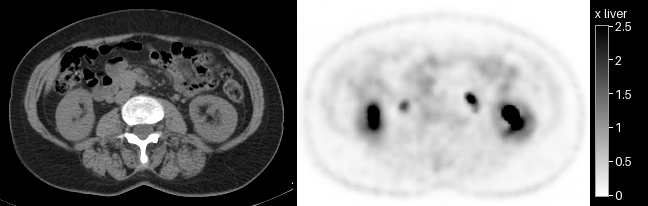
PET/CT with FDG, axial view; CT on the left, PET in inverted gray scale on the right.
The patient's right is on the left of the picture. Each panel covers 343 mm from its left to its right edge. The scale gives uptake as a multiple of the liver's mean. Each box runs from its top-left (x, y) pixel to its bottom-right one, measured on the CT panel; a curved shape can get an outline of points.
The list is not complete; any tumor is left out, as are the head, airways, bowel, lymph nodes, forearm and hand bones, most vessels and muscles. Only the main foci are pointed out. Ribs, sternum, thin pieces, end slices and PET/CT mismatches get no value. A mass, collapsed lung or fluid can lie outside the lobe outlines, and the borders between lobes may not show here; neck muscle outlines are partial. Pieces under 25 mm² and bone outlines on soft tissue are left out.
The slice passes through the abdomen.
Left kidney (189, 95) to (236, 141): about 1.4 x liver. The right kidney is at (55, 89) to (94, 140). The liver is at (44, 69) to (57, 93). The aorta is at (121, 80) to (135, 90). IVC: (114, 90) to (129, 103). Left paraspinal muscles (149, 141) to (201, 178): about 0.3 x liver. The right paraspinal muscles are at (85, 144) to (137, 177), about 0.3 x liver. Left psoas muscle, (166, 104) to (184, 131), about 0.4 x liver. Right psoas muscle, (97, 109) to (119, 135), about 0.4 x liver. Vertebra: (122, 96) to (162, 125) and outline (126, 134) (133, 135) (141, 141) (150, 135) (157, 136) (155, 142) (150, 141) (146, 144) (144, 148) (144, 161) (141, 159) (140, 147) (136, 143) (130, 142).
On PET there is increased uptake at (204, 105) to (226, 131), in or next to the left kidney (peak above the display maximum of 2.5 x liver). Increased uptake in or close to the right kidney lies at (70, 105) to (82, 130); peak above the display maximum of 2.5 x liver.
There is also increased uptake at (170, 94) to (178, 103) (peak above the display maximum of 2.5 x liver).